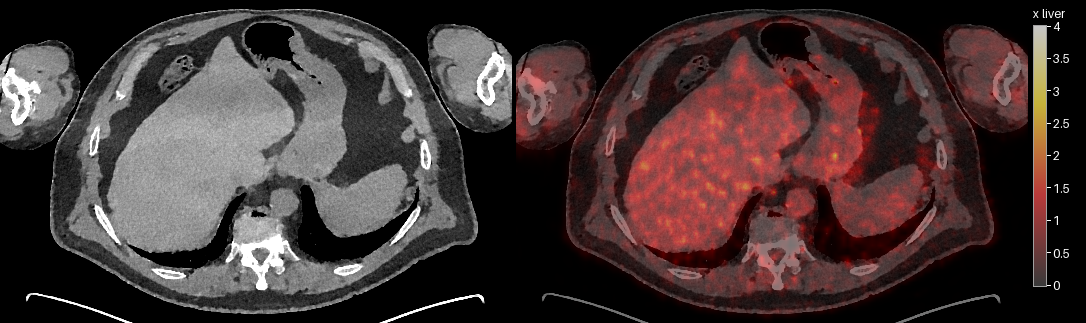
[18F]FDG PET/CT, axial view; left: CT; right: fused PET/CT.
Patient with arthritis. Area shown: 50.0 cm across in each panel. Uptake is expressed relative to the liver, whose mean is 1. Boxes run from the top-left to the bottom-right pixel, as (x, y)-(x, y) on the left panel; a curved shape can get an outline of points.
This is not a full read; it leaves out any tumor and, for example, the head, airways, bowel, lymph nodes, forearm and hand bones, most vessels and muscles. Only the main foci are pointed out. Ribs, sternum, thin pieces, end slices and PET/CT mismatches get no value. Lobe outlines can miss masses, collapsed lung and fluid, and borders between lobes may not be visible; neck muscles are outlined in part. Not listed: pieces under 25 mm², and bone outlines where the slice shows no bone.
Level of the lung bases and upper abdomen.
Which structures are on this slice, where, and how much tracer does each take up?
The liver is at (107, 37)-(294, 251), here 1.0 times the whole liver's mean. Left lower lobe outline (304, 186) (311, 191) (318, 219) (338, 240) (354, 240) (374, 234) (413, 208) (397, 233) (366, 256) (322, 260) (308, 254) (299, 245) (299, 227) (304, 217) (301, 196): mean uptake 0.3 times the liver's. Right lower lobe: outline (241, 195) (243, 197) (228, 224) (225, 248) (203, 265) (195, 268) (161, 265) (135, 251) (158, 255) (205, 249) (218, 236) (230, 204). Spleen, (318, 164)-(407, 234), mean uptake 0.6 times the liver's. The stomach is at (241, 20)-(346, 179), mean uptake 0.6 times the liver's; in or next to it: peak uptake 2.8 times the liver's mean. Aorta (270, 187)-(298, 214): mean uptake 0.9 times the liver's. Inferior vena cava at (235, 169)-(251, 180). Left deep back muscles (268, 264)-(333, 291): mean uptake 0.4 times the liver's. Right deep back muscles, (189, 266)-(256, 292), mean uptake 0.5 times the liver's. The left humerus is at (477, 51)-(506, 105), mean uptake 0.3 times the liver's. Right humerus, (0, 68)-(37, 125), mean uptake 0.5 times the liver's. Vertebrae (parts of two levels), (239, 230)-(284, 272) and (252, 266)-(268, 289), mean uptake 0.3 times the liver's. Right ribs: (117, 92)-(123, 98) and (91, 125)-(99, 154) and (95, 204)-(119, 243) and (228, 243)-(238, 259) and (152, 269)-(185, 278). The left ribs are at (421, 139)-(430, 168) and (391, 205)-(419, 243) and (282, 241)-(297, 260) and (333, 264)-(362, 275).